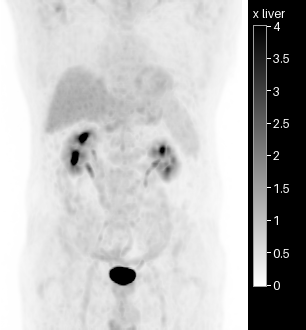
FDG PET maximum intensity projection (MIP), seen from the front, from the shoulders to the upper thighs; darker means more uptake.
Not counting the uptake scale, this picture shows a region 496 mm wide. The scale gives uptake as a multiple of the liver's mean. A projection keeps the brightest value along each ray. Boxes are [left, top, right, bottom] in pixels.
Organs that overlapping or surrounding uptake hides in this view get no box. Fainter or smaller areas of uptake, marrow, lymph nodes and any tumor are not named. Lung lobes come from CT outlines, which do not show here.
From top to bottom:
- Liver: [43, 65, 155, 135]; around 1.1 on the scale as projected
- Spleen: [144, 84, 198, 150]; around 0.7 on the scale as projected
- Right kidney: [58, 117, 99, 175]; peak above the display maximum of 4 x liver
- Left kidney: [142, 127, 180, 180]; peak above the display maximum of 4 x liver
- Bladder: [106, 264, 136, 288]; peak above the display maximum of 4 x liver